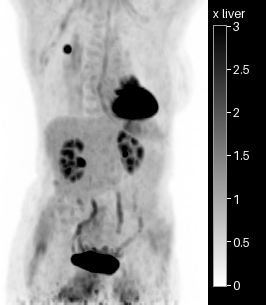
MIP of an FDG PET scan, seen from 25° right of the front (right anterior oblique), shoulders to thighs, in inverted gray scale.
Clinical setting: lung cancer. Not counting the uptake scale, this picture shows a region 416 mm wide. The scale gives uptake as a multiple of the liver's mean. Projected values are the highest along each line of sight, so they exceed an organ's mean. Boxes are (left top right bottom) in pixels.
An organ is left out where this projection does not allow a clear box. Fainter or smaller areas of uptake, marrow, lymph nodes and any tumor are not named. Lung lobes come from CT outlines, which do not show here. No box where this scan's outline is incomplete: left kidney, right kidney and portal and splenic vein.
Heart, (89 74 159 122), peak over 3 x liver, where the scale ends. Urinary bladder, (69 247 121 275), peak over 3 x liver, where the scale ends.
Focal uptake in the right lung field, in or next to the right upper lobe, at (63 45 72 54): peak over 3 x liver, where the scale ends. A focus of increased uptake lies in the right thigh, at (57 289 80 303); peak uptake 2.8 times the liver's mean. A focus of increased uptake lies in the chest, near the midline, at (100 103 110 117); peak uptake 1.8 times the liver's mean. Focal uptake over the right deep back muscles, at (71 42 78 60): peak uptake 1.5 times the liver's mean.
There is also increased uptake at (75 199 98 235), (79 277 95 298), (90 247 107 253), (79 243 85 251) and (91 273 97 278) on this projection (highest among them: peak uptake 2.7 times the liver's mean).